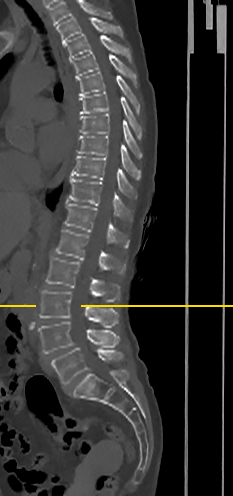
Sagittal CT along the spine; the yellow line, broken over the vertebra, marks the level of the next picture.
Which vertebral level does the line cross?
The line crosses the L3 vertebral body.
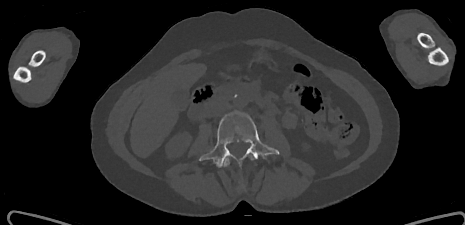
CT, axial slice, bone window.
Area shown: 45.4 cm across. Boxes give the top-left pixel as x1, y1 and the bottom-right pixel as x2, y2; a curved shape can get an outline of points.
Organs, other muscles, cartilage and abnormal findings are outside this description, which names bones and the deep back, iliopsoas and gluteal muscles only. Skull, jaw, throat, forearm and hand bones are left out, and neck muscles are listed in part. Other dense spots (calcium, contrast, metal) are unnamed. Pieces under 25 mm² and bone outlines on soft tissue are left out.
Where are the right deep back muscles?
At x1=173 y1=165 x2=236 y2=204.
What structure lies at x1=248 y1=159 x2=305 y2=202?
Left deep back muscles.
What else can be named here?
Left psoas: x1=260 y1=117 x2=289 y2=152
L3 vertebra: outline 232,112 250,116 256,124 260,143 277,152 256,157 249,154 243,159 240,169 230,155 220,164 213,158 198,160 217,144 218,124 224,115
Right psoas: x1=191 y1=123 x2=212 y2=155